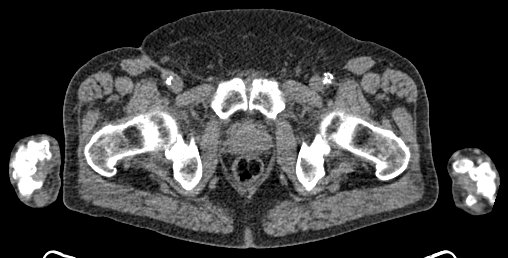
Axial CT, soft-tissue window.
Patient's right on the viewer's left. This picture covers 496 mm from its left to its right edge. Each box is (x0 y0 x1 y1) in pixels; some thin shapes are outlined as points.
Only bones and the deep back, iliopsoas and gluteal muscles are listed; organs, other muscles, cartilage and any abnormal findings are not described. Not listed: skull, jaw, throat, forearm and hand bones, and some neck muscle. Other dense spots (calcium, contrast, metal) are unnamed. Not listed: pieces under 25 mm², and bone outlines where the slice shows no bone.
Pelvis.
Left ischium: (296 137 329 189). The left pubic bone is at (250 80 284 117). Right ischium: (167 140 201 189). Right pubic bone: (211 78 246 119). Left femur at (320 110 409 179). Right femur at (84 110 177 176). The left gluteus maximus is at (267 175 420 234). Right gluteus maximus at (80 177 229 231). The left iliopsoas is at (337 81 372 116). Right iliopsoas at (130 81 159 108).